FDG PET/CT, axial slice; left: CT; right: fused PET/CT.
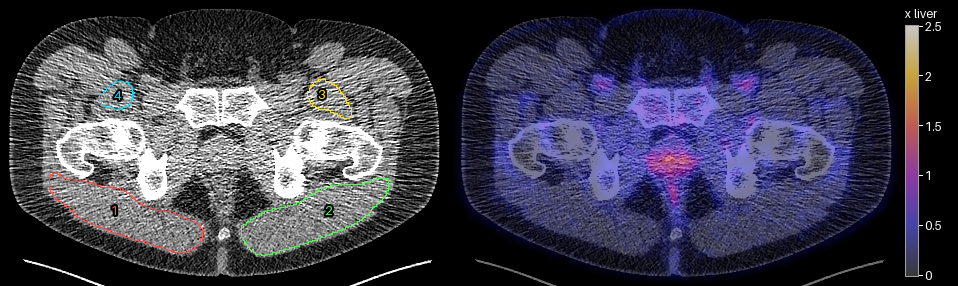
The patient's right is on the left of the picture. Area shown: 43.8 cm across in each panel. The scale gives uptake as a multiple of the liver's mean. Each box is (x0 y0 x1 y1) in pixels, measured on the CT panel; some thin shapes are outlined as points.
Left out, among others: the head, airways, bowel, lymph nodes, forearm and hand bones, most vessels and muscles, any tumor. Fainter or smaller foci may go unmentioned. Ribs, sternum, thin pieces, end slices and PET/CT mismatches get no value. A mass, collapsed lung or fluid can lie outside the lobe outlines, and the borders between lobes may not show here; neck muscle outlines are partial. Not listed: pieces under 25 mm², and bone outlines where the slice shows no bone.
Pelvis.
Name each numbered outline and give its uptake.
1: right gluteus maximus, mean uptake 0.2 times the liver's
2: left gluteus maximus, mean uptake 0.2 times the liver's
3: left iliopsoas, mean uptake 0.2 times the liver's
4: right iliopsoas, mean uptake 0.2 times the liver's
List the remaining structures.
Right femoral artery: (143 76 149 83)
Left ischium: (273 147 306 198); mean uptake 0.4 times the liver's
Left pubic bone: (221 87 269 126); mean uptake 0.6 times the liver's
Right pubic bone: (175 88 219 127); mean uptake 0.6 times the liver's
Right ischium: (136 153 166 200); mean uptake 0.4 times the liver's
Coccyx or lowest sacrum: (218 228 228 240)
Left femur: (292 118 382 179); mean uptake 0.2 times the liver's
Right femur: (56 119 145 177); mean uptake 0.2 times the liver's